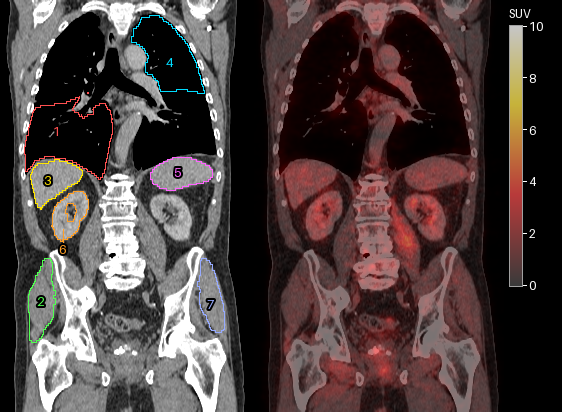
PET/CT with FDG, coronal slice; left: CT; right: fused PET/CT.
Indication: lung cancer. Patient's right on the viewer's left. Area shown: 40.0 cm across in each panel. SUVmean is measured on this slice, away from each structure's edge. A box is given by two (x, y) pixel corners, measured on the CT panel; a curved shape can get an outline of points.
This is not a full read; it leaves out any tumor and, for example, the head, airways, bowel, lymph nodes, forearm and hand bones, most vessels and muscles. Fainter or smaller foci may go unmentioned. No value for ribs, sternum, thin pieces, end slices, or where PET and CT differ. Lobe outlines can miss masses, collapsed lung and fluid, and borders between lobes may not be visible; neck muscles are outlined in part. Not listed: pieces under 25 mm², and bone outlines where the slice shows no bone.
The plane lies in the back part of the trunk.
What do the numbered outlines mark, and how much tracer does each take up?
1: right lower lobe, SUVmean 0.3
2: right gluteus medius, SUVmean 0.9
3: liver, SUVmean 1.9
4: left upper lobe, SUVmean 0.3
5: spleen, SUVmean 1.7
6: right kidney, SUVmean 2.1
7: left gluteus medius, SUVmean 1.1
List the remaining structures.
Left kidney: (150, 193)-(191, 241); SUVmean 2.3
Left lower lobe: (133, 90)-(214, 169) and (149, 101)-(151, 106); SUVmean 0.3
Right middle lobe: (34, 99)-(69, 106)
Right upper lobe: (35, 13)-(102, 100); SUVmean 0.4
Aorta: (114, 112)-(141, 164) and (125, 45)-(146, 68); SUVmean 1.0
Pulmonary artery: (133, 71)-(160, 96); SUVmean 2.0
Left gluteus minimus: (188, 290)-(207, 336); SUVmean 1.0
Right gluteus minimus: outline (57, 294) (60, 294) (65, 305) (63, 323) (58, 332) (43, 338) (43, 335) (50, 331) (56, 323); SUVmean 1.0
Left iliopsoas: outline (138, 202) (149, 215) (162, 238) (163, 254) (165, 255) (163, 257) (163, 271) (165, 274) (167, 275) (175, 264) (184, 264) (187, 268) (181, 286) (170, 295) (164, 293) (163, 281) (152, 269) (150, 258) (145, 254) (138, 231) (138, 213) (136, 212); SUVmean 2.0 away from the foci
Right iliopsoas: (66, 206)-(100, 287); SUVmean 0.8
Left ilium and acetabulum: outline (193, 247) (199, 247) (202, 251) (198, 272) (187, 300) (188, 319) (194, 329) (192, 332) (189, 330) (188, 332) (175, 334) (169, 341) (169, 344) (175, 350) (174, 355) (172, 357) (167, 355) (160, 357) (158, 348) (164, 325) (164, 316) (166, 315) (164, 302) (168, 296) (185, 286) (190, 276) (187, 257); SUVmean 0.8
Left inferior pubic (ischiopubic) ramus: (145, 369)-(152, 383)
Right ilium and acetabulum: outline (54, 249) (57, 249) (64, 262) (62, 274) (67, 286) (72, 290) (80, 290) (85, 287) (85, 295) (89, 306) (83, 317) (88, 328) (95, 360) (78, 359) (76, 346) (72, 342) (68, 342) (68, 339) (64, 338) (62, 334) (66, 319) (66, 303) (56, 280) (54, 262) (49, 256) (49, 253); SUVmean 0.7
Right inferior pubic (ischiopubic) ramus and ischium: (101, 373)-(109, 385)
Sacrum: (105, 277)-(138, 289) and (86, 288)-(93, 302); SUVmean 1.6
Left femur: (168, 330)-(225, 411); SUVmean 0.5
Right femur: (32, 335)-(81, 411); SUVmean 0.5
Left humerus: (187, 0)-(216, 12); SUVmean 0.3
Right humerus: (31, 0)-(50, 6)
Left scapula: (192, 13)-(204, 20)
Right scapula: (33, 0)-(55, 25); SUVmean 0.5
Vertebrae (parts of 8 levels): (111, 4)-(132, 20) and (114, 21)-(129, 33) and (112, 174)-(126, 179) and (103, 182)-(132, 199) and (99, 202)-(135, 220) and (103, 223)-(135, 241) and (106, 240)-(137, 257) and (100, 258)-(144, 276); SUVmean 1.6
Right ribs: (82, 0)-(103, 10) and (58, 22)-(67, 31) and (48, 39)-(53, 48) and (40, 54)-(45, 63) and (35, 69)-(41, 78) and (31, 86)-(38, 95) and (28, 103)-(32, 113) and (23, 122)-(27, 132) and (19, 144)-(23, 154) and (21, 170)-(24, 179) and (28, 200)-(30, 205)
Left ribs: (136, 2)-(165, 14) and (176, 26)-(184, 33) and (189, 43)-(195, 51) and (197, 60)-(202, 70) and (202, 79)-(208, 85) and (206, 94)-(212, 102) and (210, 110)-(215, 121) and (213, 129)-(218, 139) and (217, 148)-(222, 156) and (216, 172)-(220, 181)
On PET there is increased uptake at (158, 200)-(160, 203), in or next to the left kidney (peak SUV 4.3 in this picture).
Focal uptake in the left psoas, at (148, 236)-(155, 242): peak SUV 4.6 in this picture. A focus of increased uptake lies in the left psoas, at (152, 243)-(157, 246); peak SUV 4.4 in this picture.